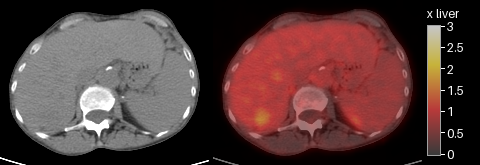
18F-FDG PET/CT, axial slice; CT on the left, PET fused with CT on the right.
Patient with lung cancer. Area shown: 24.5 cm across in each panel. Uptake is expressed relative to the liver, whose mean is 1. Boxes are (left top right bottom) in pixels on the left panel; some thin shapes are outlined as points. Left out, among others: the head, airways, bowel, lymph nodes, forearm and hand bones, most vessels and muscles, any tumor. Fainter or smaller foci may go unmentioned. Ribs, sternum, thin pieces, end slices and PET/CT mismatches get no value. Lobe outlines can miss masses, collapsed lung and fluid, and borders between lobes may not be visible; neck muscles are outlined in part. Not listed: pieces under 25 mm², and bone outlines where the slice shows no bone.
Abdomen.
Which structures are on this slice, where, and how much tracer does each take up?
| Structure | Location | Uptake |
|---|---|---|
| liver | (17 21 163 132) | mean uptake on this slice 1.0 times the whole liver's mean |
| spleen | (127 51 189 131) | mean uptake 0.8 times the liver's |
| stomach | (127 62 157 89) | mean uptake 0.8 times the liver's |
| aorta | (97 69 118 86) | mean uptake 0.9 times the liver's |
| inferior vena cava | (78 71 91 82) | - |
| left deep back muscles | (103 128 144 148) | mean uptake 0.3 times the liver's |
| right deep back muscles | (52 132 95 151) | mean uptake 0.3 times the liver's |
| left psoas | (115 103 119 114) | - |
| vertebra | outline 89,88 98,88 102,98 113,99 108,110 97,108 85,114 89,122 107,122 108,127 102,128 99,135 85,126 65,129 83,122 84,112 80,99 | - |
| right ribs | (31 45 38 52) and (19 64 24 70) and (12 81 15 90) and (16 110 21 121) and (36 132 47 137) | - |
| left ribs | (183 48 190 59) and (189 68 193 76) and (192 85 195 94) and (183 105 189 117) and (157 130 168 136) | - |